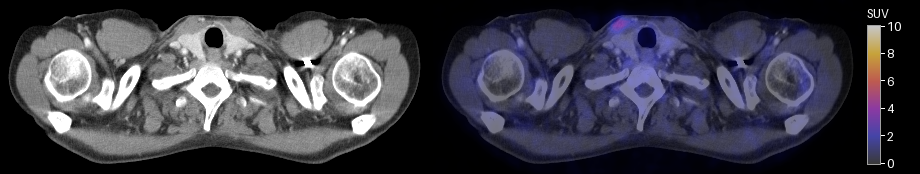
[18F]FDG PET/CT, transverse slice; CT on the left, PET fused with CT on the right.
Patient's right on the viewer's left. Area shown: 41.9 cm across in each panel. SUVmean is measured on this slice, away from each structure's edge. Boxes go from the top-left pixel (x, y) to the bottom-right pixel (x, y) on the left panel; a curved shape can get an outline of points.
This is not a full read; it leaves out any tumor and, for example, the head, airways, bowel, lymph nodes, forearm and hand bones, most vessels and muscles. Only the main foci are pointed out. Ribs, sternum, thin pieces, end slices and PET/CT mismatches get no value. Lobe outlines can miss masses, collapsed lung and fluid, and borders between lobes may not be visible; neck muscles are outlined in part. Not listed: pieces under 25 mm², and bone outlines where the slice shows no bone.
The slice passes through the thoracic inlet.
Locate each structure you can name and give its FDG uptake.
Left lobe of the thyroid: (223, 29) to (243, 55). The right lobe of the thyroid is at (179, 30) to (204, 59), mean SUV 1.2. Left paraspinal muscles, (216, 103) to (245, 131), mean SUV 0.7. The right paraspinal muscles are at (175, 101) to (203, 128), mean SUV 0.6. The left clavicle is at (285, 66) to (311, 108), mean SUV 0.7. Right clavicle, (111, 65) to (139, 108), mean SUV 0.4. Left humerus, (332, 53) to (380, 106), mean SUV 0.6. Right humerus, (45, 50) to (90, 101), mean SUV 0.4. The left scapula is at (310, 77) to (328, 111) and (352, 114) to (374, 134), mean SUV 0.7. Right scapula, (78, 80) to (113, 110) and (48, 112) to (70, 132), mean SUV 0.7. Vertebrae (parts of two levels), outline (204, 67) (220, 69) (231, 87) (231, 92) (215, 109) (209, 129) (204, 128) (206, 107) (188, 89) (182, 88) (191, 84) and (176, 98) to (185, 106) and (239, 98) to (245, 105), mean SUV 1.2. The right rib is at (153, 71) to (192, 88). The left rib is at (231, 74) to (275, 88).
There is a focus of increased uptake in the lower neck, right of the midline (SUV up to 3.5 here), at (180, 19) to (192, 29).